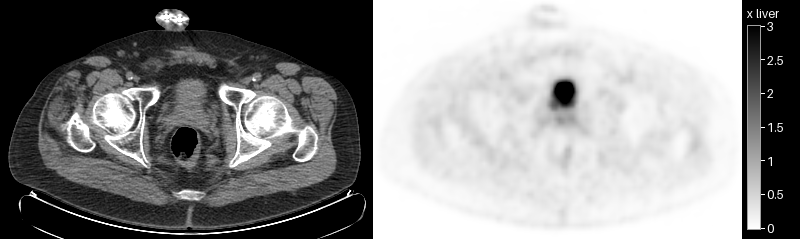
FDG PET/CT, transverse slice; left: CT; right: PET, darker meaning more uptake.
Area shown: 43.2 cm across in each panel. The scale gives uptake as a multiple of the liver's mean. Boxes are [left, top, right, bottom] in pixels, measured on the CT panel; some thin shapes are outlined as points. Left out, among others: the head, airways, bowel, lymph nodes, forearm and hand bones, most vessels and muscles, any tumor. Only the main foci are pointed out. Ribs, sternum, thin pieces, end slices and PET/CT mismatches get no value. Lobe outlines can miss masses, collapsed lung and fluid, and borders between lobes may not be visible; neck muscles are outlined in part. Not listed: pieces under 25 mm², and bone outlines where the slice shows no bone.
The slice passes through the pelvis.
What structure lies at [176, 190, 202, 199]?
Coccyx or lowest sacrum.
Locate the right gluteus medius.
At [48, 110, 64, 133].
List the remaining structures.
Urinary bladder: [174, 79, 206, 108]; peak over 3 x liver, where the scale ends
Right external iliac or femoral artery: [126, 72, 132, 79]
Left femoral artery: [251, 73, 261, 81]
Left gluteus maximus: outline 326,151 332,156 331,169 308,184 220,205 210,200 211,194 219,185 235,176 304,165; mean uptake 0.2 times the liver's
Right iliopsoas: [98, 69, 122, 85]; mean uptake 0.4 times the liver's
Left femoral vein: [241, 77, 250, 84]
Right femur: [91, 93, 134, 134] and [67, 115, 94, 151]; mean uptake 0.2 times the liver's
Right external iliac or femoral vein: [133, 76, 139, 82]
Left femur: [245, 95, 317, 161]; mean uptake 0.1 times the liver's
Right gluteus maximus: [43, 142, 166, 203]; mean uptake 0.3 times the liver's
Left hip bone around the acetabulum: outline 222,85 250,90 255,94 249,102 241,105 240,120 244,129 249,129 270,143 267,148 233,167 229,164 237,150 236,116 234,109 221,98 219,91; mean uptake 0.4 times the liver's
Right hip bone around the acetabulum: [105, 87, 159, 166]; mean uptake 0.4 times the liver's
Left iliopsoas: [261, 75, 287, 93]; mean uptake 0.3 times the liver's